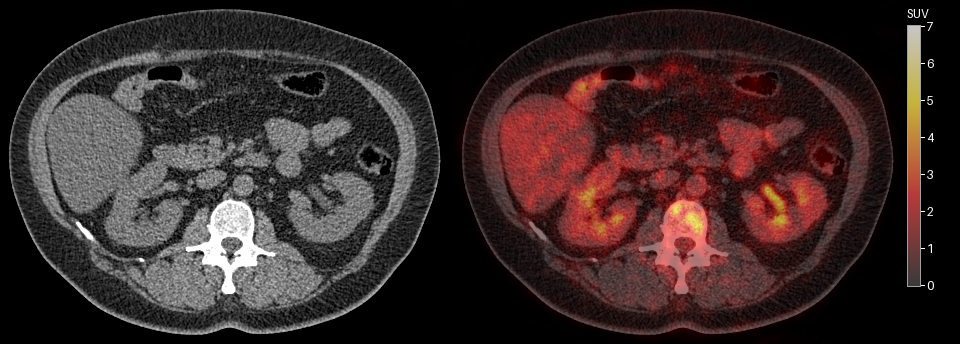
FDG PET/CT, transverse slice; left: CT; right: fused PET/CT.
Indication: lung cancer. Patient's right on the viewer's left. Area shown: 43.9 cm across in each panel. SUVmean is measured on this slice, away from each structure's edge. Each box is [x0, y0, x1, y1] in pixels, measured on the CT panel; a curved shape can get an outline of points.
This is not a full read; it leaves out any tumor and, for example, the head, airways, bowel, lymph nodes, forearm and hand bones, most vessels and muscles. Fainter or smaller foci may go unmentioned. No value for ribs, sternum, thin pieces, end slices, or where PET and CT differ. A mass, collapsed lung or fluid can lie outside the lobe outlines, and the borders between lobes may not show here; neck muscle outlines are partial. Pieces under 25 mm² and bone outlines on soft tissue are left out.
The slice passes through the abdomen.
Structures:
Left kidney: [289, 173, 373, 242]; SUVmean 2.2, above the liver
Right kidney: [105, 162, 182, 245]; SUVmean 2.4, above the liver
Liver: [48, 94, 142, 212]; SUVmean 1.9
Pancreas: [185, 143, 225, 168]; SUVmean 1.1, below the liver
Aorta: [232, 174, 253, 195]; SUVmean 1.6, below the liver
Inferior vena cava: [197, 169, 225, 188]; SUVmean 1.6, below the liver
Left deep back muscles: [239, 256, 313, 305]; SUVmean 0.8
Right deep back muscles: [145, 256, 219, 307]; SUVmean 0.7
Left psoas: [257, 211, 274, 244]; SUVmean 0.7
Right psoas: [185, 209, 205, 242]; SUVmean 0.9
Vertebrae (parts of two levels): outline 225,200 248,206 253,217 251,242 274,255 259,253 256,264 249,264 247,256 235,253 243,242 233,235 221,239 219,244 225,252 215,253 210,262 203,262 205,253 202,250 186,250 188,246 201,245 211,239 212,213 and outline 217,254 225,257 229,266 234,265 235,259 240,256 244,256 247,260 247,265 234,265 230,271 233,292 223,292 226,271 221,265 212,264; SUVmean 3.1
Right rib: [77, 222, 91, 238]
On PET there is increased uptake at [312, 187, 329, 210] and [321, 216, 331, 224], in or next to the left kidney (highest among them: peak SUV 5.1 in this picture). Increased uptake in or close to the right kidney lies at [130, 192, 139, 198]; peak SUV 4.2 in this picture.